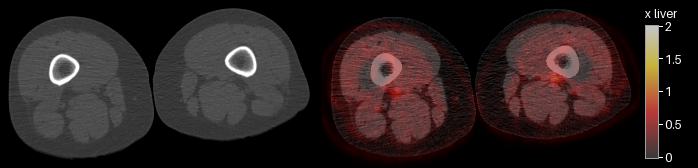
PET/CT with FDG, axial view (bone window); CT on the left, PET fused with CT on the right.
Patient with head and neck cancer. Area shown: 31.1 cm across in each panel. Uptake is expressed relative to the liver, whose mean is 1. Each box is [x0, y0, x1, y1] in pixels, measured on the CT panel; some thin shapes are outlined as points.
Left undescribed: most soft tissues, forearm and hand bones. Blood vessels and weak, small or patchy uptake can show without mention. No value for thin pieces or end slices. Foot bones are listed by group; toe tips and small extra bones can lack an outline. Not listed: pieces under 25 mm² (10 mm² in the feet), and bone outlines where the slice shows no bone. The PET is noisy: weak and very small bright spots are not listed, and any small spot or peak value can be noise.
The slice passes through the thighs.
Structures:
Left femur: [224, 45, 256, 77]; about 0.2 x liver
Right femur: [48, 53, 79, 86]; about 0.2 x liver